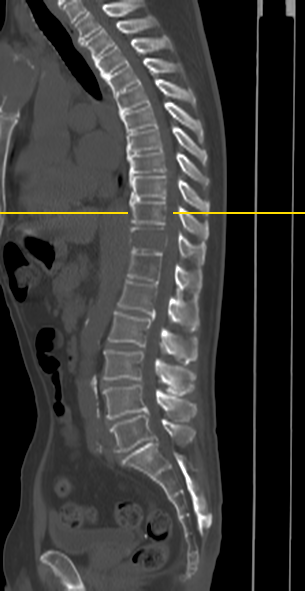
The yellow line on this side view shows where the following axial slice lies.
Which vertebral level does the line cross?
The line crosses the T10 vertebral body.
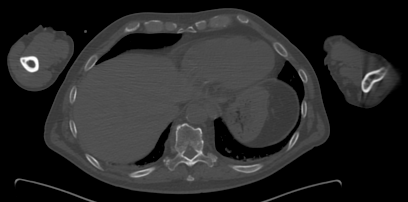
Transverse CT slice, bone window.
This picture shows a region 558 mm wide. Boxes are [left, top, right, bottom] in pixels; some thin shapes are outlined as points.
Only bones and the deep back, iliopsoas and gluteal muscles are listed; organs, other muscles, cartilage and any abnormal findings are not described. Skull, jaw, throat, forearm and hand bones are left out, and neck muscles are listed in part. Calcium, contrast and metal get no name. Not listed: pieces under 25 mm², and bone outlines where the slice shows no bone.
Anatomy:
Part of T9: [187, 175, 193, 180]
T10 vertebra: [166, 124, 214, 170]
Left 6th rib: [274, 43, 287, 56]
Left 7th rib: [299, 70, 307, 82]
Left 8th rib: [301, 101, 306, 117]
Left 9th rib: [286, 133, 298, 150]
Left 10th rib: [229, 164, 261, 172]
Right 6th rib: [84, 56, 96, 70]
Right 7th rib: [70, 87, 75, 103]
Right 8th rib: [70, 121, 77, 137]
Right 9th rib: [86, 155, 103, 170]
Right 10th rib: [130, 167, 154, 177]
Sternum: [178, 27, 195, 32]
Left humerus: [361, 68, 385, 92]
Right humerus: [20, 55, 38, 72]
Left deep back muscles: [194, 164, 230, 179]
Right deep back muscles: [153, 165, 186, 179]